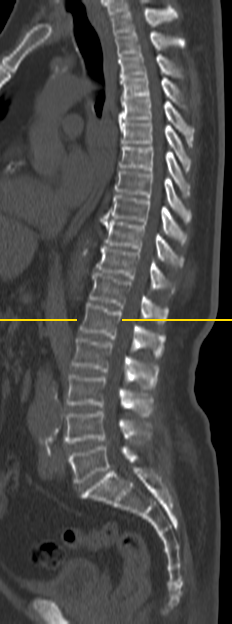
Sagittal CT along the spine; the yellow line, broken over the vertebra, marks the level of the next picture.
The line runs through the body of L1.
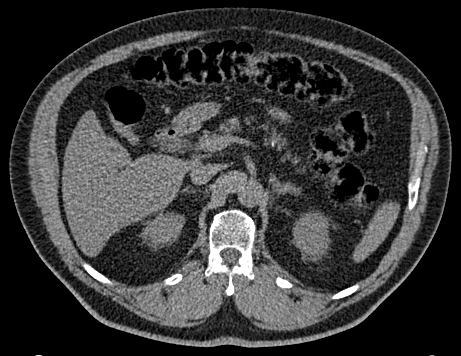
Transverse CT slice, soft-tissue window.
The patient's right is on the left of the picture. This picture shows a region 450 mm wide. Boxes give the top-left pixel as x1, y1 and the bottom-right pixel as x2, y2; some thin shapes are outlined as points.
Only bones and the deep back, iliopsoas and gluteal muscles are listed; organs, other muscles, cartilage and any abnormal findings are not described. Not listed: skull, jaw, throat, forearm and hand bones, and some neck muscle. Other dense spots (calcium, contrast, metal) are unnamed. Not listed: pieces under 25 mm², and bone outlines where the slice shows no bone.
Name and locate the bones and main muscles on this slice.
Part of T12 at x1=233 y1=266 x2=244 y2=272 and x1=215 y1=264 x2=226 y2=271 and x1=227 y1=280 x2=232 y2=294. L1 vertebra at x1=205 y1=210 x2=254 y2=277. The left 10th rib is at x1=409 y1=178 x2=420 y2=208. Left 11th rib at x1=333 y1=284 x2=358 y2=297. Left 12th rib: x1=278 y1=278 x2=291 y2=286. The right 11th rib is at x1=84 y1=264 x2=109 y2=282. Right 12th rib at x1=165 y1=275 x2=180 y2=283. Left deep back muscles: x1=238 y1=273 x2=318 y2=325. Right deep back muscles: x1=139 y1=272 x2=221 y2=322. Right psoas: x1=199 y1=238 x2=204 y2=248.